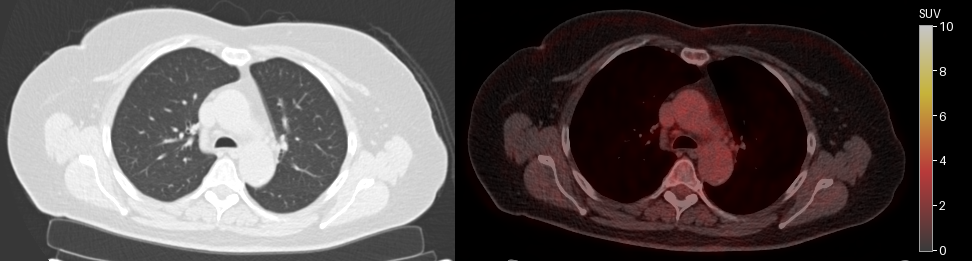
[18F]FDG PET/CT, transverse slice (lung window); left: CT; right: fused PET/CT.
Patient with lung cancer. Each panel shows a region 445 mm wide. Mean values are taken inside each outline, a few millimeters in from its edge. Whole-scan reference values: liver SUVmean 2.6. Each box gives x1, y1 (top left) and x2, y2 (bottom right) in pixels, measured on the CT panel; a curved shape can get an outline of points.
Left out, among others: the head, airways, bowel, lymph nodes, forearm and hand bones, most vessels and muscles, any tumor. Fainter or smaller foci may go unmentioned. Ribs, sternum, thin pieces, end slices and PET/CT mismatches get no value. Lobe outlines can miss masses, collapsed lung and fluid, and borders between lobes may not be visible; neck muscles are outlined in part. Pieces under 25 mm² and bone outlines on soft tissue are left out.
Thoracic level.
[{"structure": "left lower lobe", "location": "x1=246 y1=182 x2=320 y2=213", "uptake": "SUVmean about 0.6, well below the liver"}, {"structure": "right lower lobe", "location": "x1=135 y1=163 x2=212 y2=201", "uptake": "SUVmean about 0.5, well below the liver"}, {"structure": "left upper lobe", "location": "x1=250 y1=57 x2=346 y2=193", "uptake": "SUVmean about 0.4, well below the liver"}, {"structure": "right upper lobe", "location": "x1=112 y1=48 x2=238 y2=184", "uptake": "SUVmean about 0.5, well below the liver"}, {"structure": "aorta", "location": "x1=239 y1=142 x2=274 y2=184 and x1=216 y1=89 x2=251 y2=133", "uptake": "SUVmean about 2.0, below the liver"}, {"structure": "left deep back muscles", "location": "x1=224 y1=206 x2=255 y2=227", "uptake": "SUVmean about 1.0"}, {"structure": "right deep back muscles", "location": "x1=186 y1=202 x2=215 y2=222", "uptake": "SUVmean about 1.1"}, {"structure": "left scapula", "location": "x1=321 y1=179 x2=373 y2=227"}, {"structure": "right scapula", "location": "outline 81,155 92,157 101,185 126,211 125,213 122,213 117,205 101,190 93,168 80,160"}, {"structure": "sternum", "location": "x1=222 y1=48 x2=249 y2=64"}, {"structure": "vertebra", "location": "x1=207 y1=160 x2=240 y2=188 and x1=206 y1=194 x2=237 y2=218", "uptake": "SUVmean about 1.6"}, {"structure": "right ribs", "location": "x1=139 y1=46 x2=177 y2=70 and x1=102 y1=126 x2=109 y2=156 and x1=115 y1=171 x2=140 y2=199 and x1=190 y1=181 x2=208 y2=198"}, {"structure": "left ribs", "location": "x1=304 y1=65 x2=334 y2=96 and x1=349 y1=132 x2=355 y2=155 and x1=324 y1=171 x2=346 y2=201 and x1=237 y1=184 x2=275 y2=218"}]